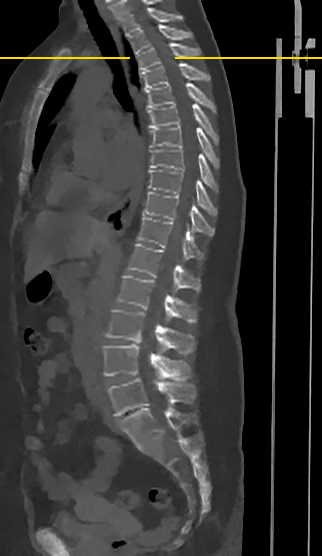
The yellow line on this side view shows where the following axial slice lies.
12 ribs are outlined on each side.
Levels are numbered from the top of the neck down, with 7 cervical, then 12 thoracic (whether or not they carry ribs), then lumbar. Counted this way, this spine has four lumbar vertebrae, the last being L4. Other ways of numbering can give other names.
Level: T3.
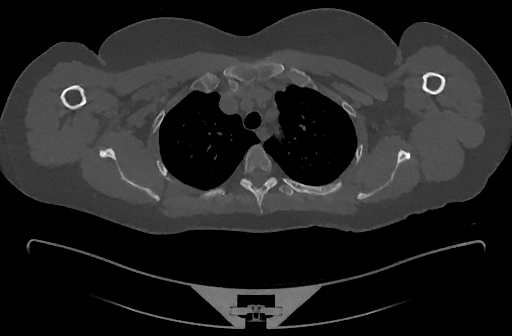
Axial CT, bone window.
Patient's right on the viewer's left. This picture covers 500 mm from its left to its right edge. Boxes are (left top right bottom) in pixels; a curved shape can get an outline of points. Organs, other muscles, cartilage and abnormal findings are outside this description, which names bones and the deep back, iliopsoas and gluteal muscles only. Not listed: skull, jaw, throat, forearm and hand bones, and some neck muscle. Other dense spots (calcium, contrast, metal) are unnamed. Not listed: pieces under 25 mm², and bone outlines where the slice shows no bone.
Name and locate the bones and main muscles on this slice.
[{"structure": "T3", "location": "(244 146 271 173) and (256 191 266 204) and (241 183 251 190)"}, {"structure": "part of T4", "location": "(279 186 292 196) and (264 177 275 187) and (241 179 251 185)"}, {"structure": "left rib 1", "location": "(298 70 316 88)"}, {"structure": "left rib 2", "location": "(341 101 356 116)"}, {"structure": "left rib 3", "location": "(357 144 362 162)"}, {"structure": "left rib 4", "location": "(284 179 342 194)"}, {"structure": "right rib 1", "location": "(191 72 211 91)"}, {"structure": "right rib 2", "location": "(152 109 163 131)"}, {"structure": "right rib 3", "location": "(157 160 170 179)"}, {"structure": "right rib 4", "location": "(200 187 223 197)"}, {"structure": "sternum", "location": "(227 60 281 83)"}, {"structure": "right clavicle", "location": "(229 79 237 90)"}, {"structure": "left humerus", "location": "(422 71 446 93)"}, {"structure": "right humerus", "location": "(60 85 85 108)"}, {"structure": "left scapula", "location": "outline 401,149 409,152 409,161 404,162 397,169 392,181 386,187 376,191 372,196 359,199 361,192 375,191 391,178 398,164 398,155"}, {"structure": "right scapula", "location": "outline 106,148 112,149 120,170 130,182 151,189 158,199 153,199 145,191 127,184 121,178 115,163 111,159 101,158 100,151"}, {"structure": "left paraspinal muscles", "location": "(264 191 293 210)"}, {"structure": "right paraspinal muscles", "location": "(224 191 254 210)"}]